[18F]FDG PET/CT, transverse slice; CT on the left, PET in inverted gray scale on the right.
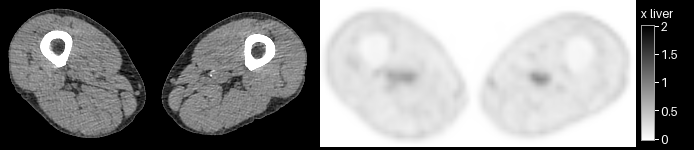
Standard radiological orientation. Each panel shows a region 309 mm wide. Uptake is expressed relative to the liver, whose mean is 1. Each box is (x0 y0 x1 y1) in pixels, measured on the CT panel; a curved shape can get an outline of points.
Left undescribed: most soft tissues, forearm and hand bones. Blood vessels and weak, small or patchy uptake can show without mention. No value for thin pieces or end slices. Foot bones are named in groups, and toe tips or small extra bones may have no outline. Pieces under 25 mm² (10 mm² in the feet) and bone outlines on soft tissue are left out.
The slice passes through the thighs.
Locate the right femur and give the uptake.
At (40 30 72 67); mean uptake 0.1 times the liver's.
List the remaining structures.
Left femur: (244 33 275 70); mean uptake 0.1 times the liver's